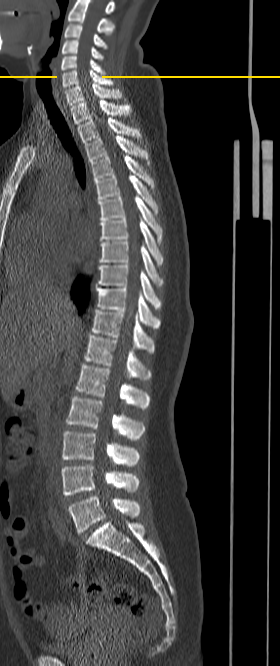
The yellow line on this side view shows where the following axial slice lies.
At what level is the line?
The line runs through the body of C6.
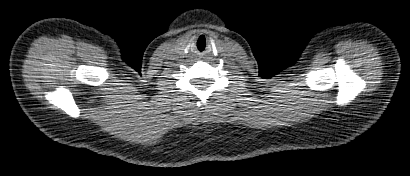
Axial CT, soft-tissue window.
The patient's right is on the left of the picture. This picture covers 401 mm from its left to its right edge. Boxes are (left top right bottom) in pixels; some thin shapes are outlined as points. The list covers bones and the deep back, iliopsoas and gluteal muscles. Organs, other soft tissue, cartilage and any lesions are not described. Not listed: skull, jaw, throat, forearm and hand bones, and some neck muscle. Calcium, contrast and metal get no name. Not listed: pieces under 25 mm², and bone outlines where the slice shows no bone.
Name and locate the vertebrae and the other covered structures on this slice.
Anatomy:
C6: (174 61 227 100)
Left clavicle: (304 68 335 89)
Right clavicle: (76 66 108 84)
Right humerus: (47 61 61 76)
Left scapula: (334 59 363 105)
Right scapula: (47 61 78 117)
Left paraspinal muscles (part): (213 100 229 113)
Right paraspinal muscles (part): (176 103 188 113)